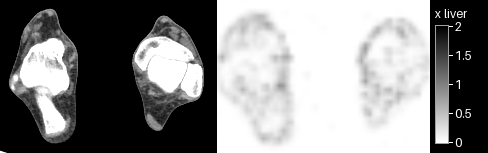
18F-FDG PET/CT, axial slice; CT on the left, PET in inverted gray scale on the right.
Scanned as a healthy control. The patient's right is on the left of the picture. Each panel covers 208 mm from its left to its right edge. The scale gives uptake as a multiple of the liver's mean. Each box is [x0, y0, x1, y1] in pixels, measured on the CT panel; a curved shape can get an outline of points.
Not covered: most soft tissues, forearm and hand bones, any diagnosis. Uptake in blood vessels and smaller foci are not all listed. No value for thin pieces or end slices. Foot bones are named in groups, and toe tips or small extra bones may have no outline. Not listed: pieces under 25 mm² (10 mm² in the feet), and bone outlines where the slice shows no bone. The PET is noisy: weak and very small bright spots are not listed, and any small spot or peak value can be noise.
The slice passes through the ankles or feet.
The left fibula is at [180, 64, 201, 96], mean uptake 0.2 times the liver's. Right fibula: [13, 74, 20, 84]. Left tibia [135, 37, 193, 69]: mean uptake 0.3 times the liver's. The left tarsal bones are at [146, 54, 187, 91], mean uptake 0.1 times the liver's. Right tarsal bones [20, 35, 68, 133]: mean uptake 0.1 times the liver's.